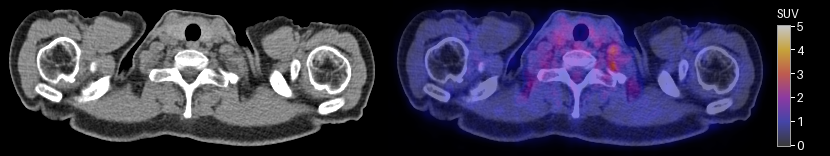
[18F]FDG PET/CT, axial view; CT on the left, PET fused with CT on the right.
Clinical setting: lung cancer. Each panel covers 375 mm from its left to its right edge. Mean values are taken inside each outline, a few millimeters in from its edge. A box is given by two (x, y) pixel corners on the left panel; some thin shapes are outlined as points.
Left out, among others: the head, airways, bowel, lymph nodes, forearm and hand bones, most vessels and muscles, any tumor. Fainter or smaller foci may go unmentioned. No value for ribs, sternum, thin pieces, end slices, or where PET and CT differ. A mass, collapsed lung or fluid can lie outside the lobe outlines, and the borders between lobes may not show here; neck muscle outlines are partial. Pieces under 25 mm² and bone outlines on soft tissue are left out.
Level of the thoracic inlet.
Left thyroid lobe at (190, 21)-(212, 41). Right thyroid lobe: (169, 21)-(189, 39). Left deep back muscles, (194, 87)-(217, 112), SUVmean 0.9. Right deep back muscles, (155, 84)-(182, 109), SUVmean 1.0. Left clavicle (270, 71)-(294, 97): SUVmean 0.8. Right clavicle (79, 76)-(110, 100): SUVmean 0.7. The left humerus is at (307, 46)-(350, 94), SUVmean 0.4. Right humerus, (37, 37)-(80, 84), SUVmean 0.5. The left scapula is at (319, 98)-(343, 113) and (290, 61)-(299, 88), SUVmean 0.6. The right scapula is at (37, 83)-(61, 101) and (91, 63)-(95, 71), SUVmean 0.6. Vertebrae (parts of two levels), (175, 50)-(207, 64) and outline (155, 69) (176, 69) (180, 78) (189, 85) (207, 69) (227, 78) (227, 84) (198, 83) (190, 96) (190, 117) (186, 117) (188, 99) (183, 87) (174, 80) (152, 80) (151, 72), SUVmean 1.5. The left rib is at (220, 70)-(237, 81).